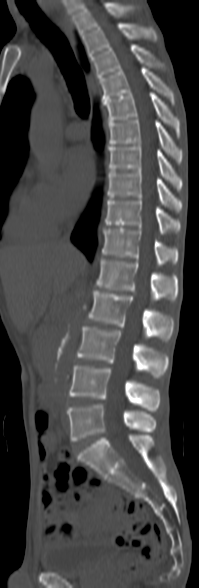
CT, side view through the middle of the spine, bone window.
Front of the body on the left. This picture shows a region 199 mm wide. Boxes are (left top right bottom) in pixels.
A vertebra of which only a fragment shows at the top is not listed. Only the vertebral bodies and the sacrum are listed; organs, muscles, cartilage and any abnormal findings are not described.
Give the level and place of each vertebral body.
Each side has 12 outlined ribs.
Levels are numbered from the top of the neck down, with 7 cervical, then 12 thoracic (whether or not they carry ribs), then lumbar. Counted this way, this spine has four lumbar vertebrae, the last being L4. Such a spine can be numbered in other ways too.
The vertebral bodies shown are:
T1: (64 0 80 11) (cut by the top edge)
T2: (74 12 94 31)
T3: (84 31 105 52)
T4: (95 51 118 74)
T5: (100 74 129 96)
T6: (106 96 136 119)
T7: (110 121 138 143)
T8: (110 147 140 167)
T9: (108 174 140 195)
T10: (105 201 140 224)
T11: (102 228 138 256)
T12: (99 261 136 287)
L1: (91 294 130 323)
L2: (78 327 119 359)
L3: (71 366 109 397)
L4: (69 405 104 438)
Sacrum and coccyx: (77 435 182 578)